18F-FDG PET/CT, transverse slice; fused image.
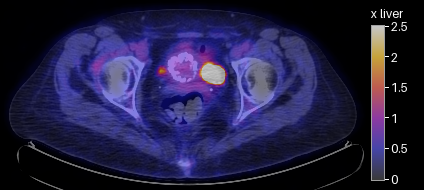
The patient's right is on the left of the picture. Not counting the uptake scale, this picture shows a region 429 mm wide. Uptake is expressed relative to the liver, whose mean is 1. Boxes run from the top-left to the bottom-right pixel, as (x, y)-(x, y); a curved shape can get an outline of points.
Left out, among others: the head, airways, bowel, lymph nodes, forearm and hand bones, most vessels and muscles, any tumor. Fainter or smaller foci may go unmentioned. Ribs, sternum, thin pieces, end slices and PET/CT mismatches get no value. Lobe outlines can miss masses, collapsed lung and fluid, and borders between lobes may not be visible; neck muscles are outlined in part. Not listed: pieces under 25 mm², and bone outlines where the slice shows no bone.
Pelvic level.
Urinary bladder, (200, 63)-(219, 77), peak above 2.5 times the liver's mean, the top of the scale. Left external iliac or femoral artery: (241, 43)-(248, 50). The right external iliac or femoral artery is at (130, 43)-(136, 50). Left external iliac or femoral vein: (230, 46)-(242, 59). The right external iliac or femoral vein is at (136, 45)-(146, 59). The left gluteus maximus is at outline (307, 95) (310, 96) (309, 108) (297, 119) (219, 154) (205, 154) (205, 148) (211, 143), mean uptake 0.3 times the liver's. Right gluteus maximus outline (66, 97) (80, 99) (108, 111) (138, 133) (162, 145) (166, 149) (165, 157) (158, 158) (73, 121) (63, 110): mean uptake 0.4 times the liver's. The left gluteus medius is at (290, 54)-(312, 99), mean uptake 0.3 times the liver's. The right gluteus medius is at (55, 47)-(79, 97), mean uptake 0.5 times the liver's. Left gluteus minimus at (280, 51)-(296, 93). Right gluteus minimus: outline (84, 50) (87, 50) (86, 72) (101, 95) (92, 91) (78, 75) (77, 64). Left iliopsoas, (247, 37)-(272, 57), mean uptake 0.4 times the liver's. Right iliopsoas, (102, 33)-(129, 55), mean uptake 0.5 times the liver's. Left hip bone around the acetabulum, (232, 57)-(273, 122), mean uptake 0.5 times the liver's. Right hip bone around the acetabulum, (104, 57)-(143, 118), mean uptake 0.5 times the liver's. The coccyx or lowest sacrum is at (178, 159)-(189, 167). Left femur (245, 61)-(275, 96): mean uptake 0.1 times the liver's. The right femur is at (99, 60)-(129, 94), mean uptake 0.2 times the liver's.